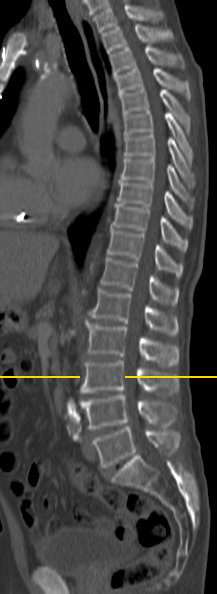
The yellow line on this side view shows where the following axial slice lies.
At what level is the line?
The slice is at L3.
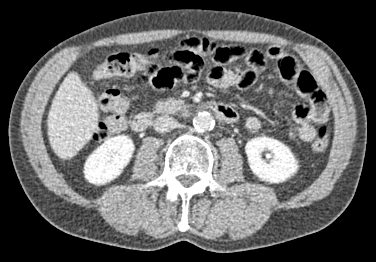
Axial CT, soft-tissue window.
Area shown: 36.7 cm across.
Cross-sectional areas at the third lumbar vertebra:
Visceral fat: 135 cm²
Skeletal muscle: 175 cm², mean density 36 HU
Subcutaneous fat: 131 cm²